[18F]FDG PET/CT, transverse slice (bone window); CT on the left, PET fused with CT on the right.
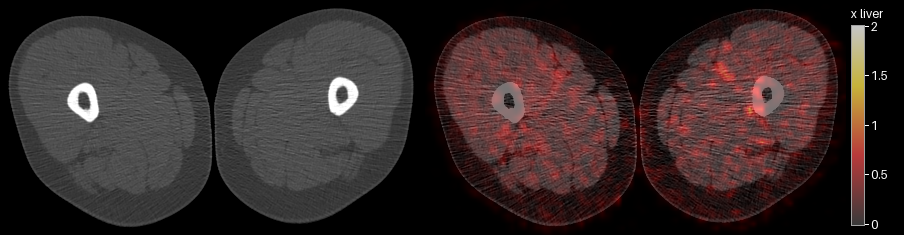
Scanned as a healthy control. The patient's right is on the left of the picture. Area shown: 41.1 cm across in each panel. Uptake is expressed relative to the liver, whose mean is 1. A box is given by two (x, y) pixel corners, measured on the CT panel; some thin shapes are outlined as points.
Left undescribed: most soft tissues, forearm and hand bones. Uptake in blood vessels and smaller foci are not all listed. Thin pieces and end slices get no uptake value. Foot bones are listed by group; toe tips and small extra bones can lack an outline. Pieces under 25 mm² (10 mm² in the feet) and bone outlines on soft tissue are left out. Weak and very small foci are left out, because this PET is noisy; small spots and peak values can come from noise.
The slice passes through the thighs.
Anatomy and uptake:
- Left femur: (327, 76)-(359, 116); about 0.2 x liver
- Right femur: (66, 81)-(99, 122); about 0.1 x liver